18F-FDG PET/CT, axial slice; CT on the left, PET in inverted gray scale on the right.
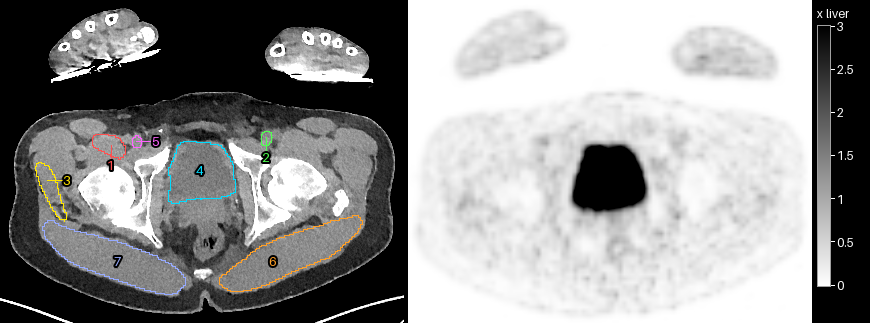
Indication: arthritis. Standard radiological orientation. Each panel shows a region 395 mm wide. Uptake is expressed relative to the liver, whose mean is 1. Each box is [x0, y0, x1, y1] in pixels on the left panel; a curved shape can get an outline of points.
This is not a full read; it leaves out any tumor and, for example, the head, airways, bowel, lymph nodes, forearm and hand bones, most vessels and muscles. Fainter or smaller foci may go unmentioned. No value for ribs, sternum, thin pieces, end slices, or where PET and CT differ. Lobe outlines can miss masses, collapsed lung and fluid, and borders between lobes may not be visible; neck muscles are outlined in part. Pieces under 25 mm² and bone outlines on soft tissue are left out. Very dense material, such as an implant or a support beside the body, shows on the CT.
Pelvis.
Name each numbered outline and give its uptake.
1: right iliopsoas, mean uptake 0.2 times the liver's
2: left femoral vein
3: right gluteus medius, mean uptake 0.2 times the liver's
4: urinary bladder, peak above 3 times the liver's mean, the top of the scale
5: right femoral vein
6: left gluteus maximus, mean uptake 0.3 times the liver's
7: right gluteus maximus, mean uptake 0.3 times the liver's
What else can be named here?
Left femoral artery: [272, 129, 280, 137]
Right femoral artery: [122, 134, 131, 142]
Right gluteus minimus: [61, 194, 74, 208]
Left iliopsoas: [275, 129, 314, 156]; mean uptake 0.3 times the liver's
Left hip bone around the acetabulum: outline 226,136 242,150 269,159 269,166 262,171 259,181 262,193 290,208 287,219 263,230 249,244 246,237 254,223 251,177 237,166 226,147 223,138; mean uptake 0.5 times the liver's
Right hip bone around the acetabulum: outline 167,145 170,145 169,158 153,176 150,187 149,221 156,237 151,242 143,233 116,226 110,216 132,205 140,195 142,184 134,170 136,161 155,156; mean uptake 0.5 times the liver's
Coccyx or lowest sacrum: [194, 270, 210, 278]
Left femur: [268, 157, 350, 216]; mean uptake 0.1 times the liver's
Right femur: [76, 165, 135, 218] and [61, 208, 67, 215]; mean uptake 0.2 times the liver's